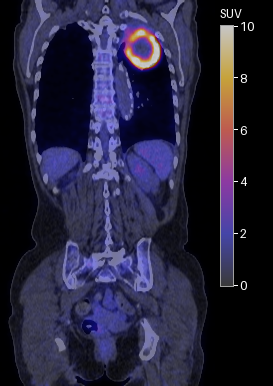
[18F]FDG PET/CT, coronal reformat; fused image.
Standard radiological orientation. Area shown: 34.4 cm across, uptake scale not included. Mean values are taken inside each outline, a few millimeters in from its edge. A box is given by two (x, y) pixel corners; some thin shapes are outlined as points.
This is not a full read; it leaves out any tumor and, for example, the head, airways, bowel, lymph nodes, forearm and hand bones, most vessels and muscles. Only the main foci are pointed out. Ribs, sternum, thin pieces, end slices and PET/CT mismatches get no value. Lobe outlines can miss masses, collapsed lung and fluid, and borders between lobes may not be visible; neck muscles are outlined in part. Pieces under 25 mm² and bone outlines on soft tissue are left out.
The plane lies in the back part of the trunk.
[{"structure": "left kidney", "location": "(128, 154)-(158, 188)", "uptake": "SUVmean about 2.0"}, {"structure": "liver", "location": "(43, 148)-(78, 177)", "uptake": "SUVmean about 1.7"}, {"structure": "left lower lobe", "location": "(118, 51)-(174, 151)", "uptake": "SUVmean about 0.6"}, {"structure": "right lower lobe", "location": "(36, 66)-(91, 156)", "uptake": "SUVmean about 0.4"}, {"structure": "left upper lobe", "location": "(146, 54)-(170, 85)"}, {"structure": "right upper lobe", "location": "(41, 24)-(91, 81)", "uptake": "SUVmean about 0.4"}, {"structure": "spleen", "location": "(133, 141)-(172, 179)", "uptake": "SUVmean about 2.1"}, {"structure": "aorta", "location": "(115, 67)-(132, 117)", "uptake": "SUVmean about 1.3"}, {"structure": "left deep back muscles", "location": "(110, 182)-(141, 243) and (110, 0)-(125, 20)", "uptake": "SUVmean about 0.7"}, {"structure": "right deep back muscles", "location": "(65, 178)-(103, 254) and (86, 0)-(101, 21)", "uptake": "SUVmean about 0.6"}, {"structure": "left gluteus maximus", "location": "(160, 266)-(195, 385)", "uptake": "SUVmean about 0.5"}, {"structure": "right gluteus maximus", "location": "(21, 253)-(67, 385)", "uptake": "SUVmean about 0.5"}, {"structure": "left gluteus medius", "location": "(150, 244)-(164, 293)", "uptake": "SUVmean about 0.7"}, {"structure": "left ilium", "location": "(136, 238)-(151, 291)", "uptake": "SUVmean about 1.6"}, {"structure": "left ischium", "location": "(139, 319)-(158, 359)", "uptake": "SUVmean about 0.9"}, {"structure": "right ilium", "location": "(62, 240)-(79, 288)", "uptake": "SUVmean about 1.4"}, {"structure": "right ischium", "location": "(55, 337)-(64, 349)"}, {"structure": "sacrum", "location": "(108, 257)-(137, 288) and (72, 259)-(103, 288) and (95, 270)-(115, 282)", "uptake": "SUVmean about 1.5"}, {"structure": "left scapula", "location": "outline (177, 0) (183, 1) (176, 7) (172, 25) (179, 47) (182, 85) (179, 83) (181, 73) (178, 66) (177, 41) (169, 22) (161, 14) (168, 13) (176, 5)", "uptake": "SUVmean about 0.9"}, {"structure": "right scapula", "location": "outline (34, 0) (40, 0) (43, 12) (49, 14) (40, 24) (34, 36) (28, 60) (29, 76) (27, 76) (26, 69) (30, 47) (35, 30) (40, 23) (40, 15)", "uptake": "SUVmean about 0.9"}, {"structure": "vertebrae (parts of 17 levels)", "location": "(102, 6)-(108, 14) and (120, 11)-(126, 18) and (100, 17)-(112, 25) and (86, 21)-(101, 35) and (106, 24)-(118, 35) and (94, 34)-(99, 44) and (106, 36)-(112, 50) and (93, 51)-(112, 65) and (94, 66)-(112, 78) and (93, 79)-(113, 93) and (93, 94)-(114, 106) and (94, 109)-(114, 119) and (94, 122)-(99, 132) and (107, 122)-(113, 132) and (93, 137)-(101, 160) and (109, 137)-(114, 151) and (112, 154)-(117, 166) and (93, 159)-(97, 166) and (97, 163)-(114, 179) and (115, 172)-(117, 179) and (92, 174)-(95, 179) and (126, 176)-(129, 179) and (104, 182)-(108, 196) and (116, 189)-(118, 192) and (104, 200)-(109, 214) and (104, 217)-(110, 231) and (105, 232)-(111, 244) and (94, 247)-(119, 259)", "uptake": "SUVmean about 1.9"}, {"structure": "right ribs", "location": "(77, 21)-(87, 27) and (49, 26)-(58, 35) and (89, 34)-(93, 40) and (41, 41)-(48, 50) and (92, 49)-(94, 55) and (37, 56)-(42, 66) and (35, 71)-(40, 81) and (34, 90)-(38, 100) and (90, 105)-(92, 113) and (32, 109)-(35, 119) and (90, 120)-(93, 128) and (31, 129)-(35, 141) and (88, 139)-(92, 147) and (37, 152)-(40, 162) and (83, 163)-(90, 171) and (43, 172)-(46, 181) and (54, 187)-(57, 192)"}, {"structure": "left ribs", "location": "(129, 13)-(145, 21) and (119, 24)-(124, 29) and (155, 32)-(162, 40) and (113, 36)-(117, 42) and (163, 49)-(169, 57) and (113, 49)-(115, 55) and (168, 64)-(173, 72) and (171, 81)-(176, 91) and (173, 96)-(176, 106) and (175, 114)-(177, 123) and (115, 120)-(117, 128) and (175, 131)-(178, 143) and (116, 137)-(119, 145) and (174, 157)-(176, 168) and (119, 161)-(122, 166) and (169, 180)-(172, 186)"}]
Increased uptake in the chest, left of the midline, next to the left lower lobe and the left upper lobe covers (121, 26)-(162, 70) (peak over SUV 10, where the scale ends).